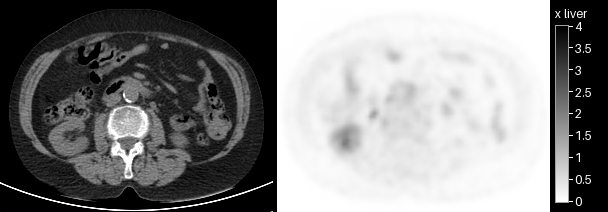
PET/CT with FDG, transverse slice; CT on the left, PET in inverted gray scale on the right.
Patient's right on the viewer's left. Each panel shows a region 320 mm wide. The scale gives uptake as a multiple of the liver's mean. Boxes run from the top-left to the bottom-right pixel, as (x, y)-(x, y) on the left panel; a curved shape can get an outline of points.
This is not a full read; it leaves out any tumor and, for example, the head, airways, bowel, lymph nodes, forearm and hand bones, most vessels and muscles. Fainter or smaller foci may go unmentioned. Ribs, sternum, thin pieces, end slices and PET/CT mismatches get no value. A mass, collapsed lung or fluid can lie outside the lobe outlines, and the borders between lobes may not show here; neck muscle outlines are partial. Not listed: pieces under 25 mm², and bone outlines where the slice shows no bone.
The slice passes through the abdomen.
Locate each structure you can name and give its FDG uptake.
Structures:
Left kidney: (171, 133)-(186, 146)
Right kidney: (49, 120)-(88, 155); about 1.1 x liver
Aorta: (123, 88)-(138, 101)
IVC: (107, 94)-(120, 106)
Left paraspinal muscles: (134, 154)-(181, 184); about 0.3 x liver
Right paraspinal muscles: (78, 157)-(122, 183); about 0.3 x liver
Left psoas muscle: (151, 113)-(163, 144)
Right psoas muscle: (94, 115)-(104, 148)
Vertebrae (parts of two levels): (108, 105)-(147, 155) and (135, 141)-(143, 153) and outline (135, 147) (138, 149) (138, 153) (131, 160) (130, 169) (132, 176) (128, 178) (124, 174) (126, 167) (124, 159) (115, 153) (120, 148) (128, 156) (130, 151)